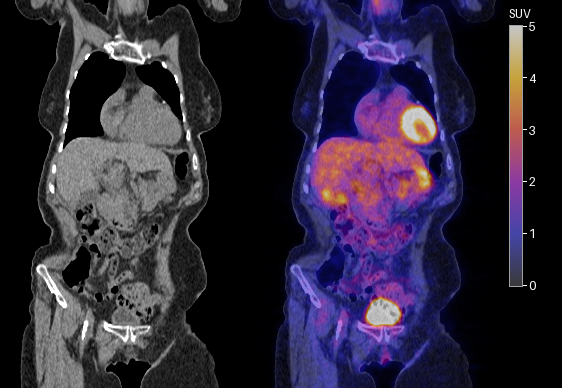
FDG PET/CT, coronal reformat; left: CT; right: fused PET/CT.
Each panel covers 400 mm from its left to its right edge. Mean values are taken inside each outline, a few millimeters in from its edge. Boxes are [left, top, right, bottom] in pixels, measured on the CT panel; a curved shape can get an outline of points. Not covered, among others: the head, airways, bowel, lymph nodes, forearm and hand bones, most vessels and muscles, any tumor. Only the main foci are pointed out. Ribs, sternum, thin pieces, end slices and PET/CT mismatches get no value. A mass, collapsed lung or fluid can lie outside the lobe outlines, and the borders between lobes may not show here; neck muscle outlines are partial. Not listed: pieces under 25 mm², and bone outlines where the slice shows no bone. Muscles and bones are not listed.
The plane lies in the front part of the trunk.
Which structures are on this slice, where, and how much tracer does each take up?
| Structure | Location | Uptake |
|---|---|---|
| urinary bladder | [112, 307, 139, 325] | peak above SUV 5, the top of the scale |
| gallbladder | [81, 191, 97, 201] | - |
| liver | [56, 137, 172, 209] | SUVmean 2.8 |
| right lower lobe | [65, 137, 71, 143] and [89, 135, 97, 136] | - |
| right middle lobe | [65, 88, 109, 138] | SUVmean 0.5 |
| left upper lobe | [136, 62, 181, 119] | SUVmean 0.4 |
| right upper lobe | [72, 52, 124, 93] | SUVmean 0.5 |
| pancreas | [106, 191, 122, 209] and [139, 180, 146, 196] | SUVmean 2.5 |
| stomach | [142, 171, 174, 209] | SUVmean 2.7 |
| myocardium | [147, 105, 181, 145] | above SUV 5, the top of the scale |
| right atrium | [100, 90, 121, 136] | SUVmean 1.9 |
| left ventricle | [156, 112, 176, 141] | SUVmean 3.7 |
| right ventricle | [119, 90, 159, 143] | SUVmean 2.2 |
| right external iliac or femoral artery | [79, 307, 90, 338] | - |
| right external iliac or femoral vein | [87, 313, 93, 329] | - |
| portal and splenic vein | [95, 167, 113, 183] | - |
| pulmonary artery | [141, 86, 151, 93] | - |
On PET there is increased uptake at [112, 298, 145, 325], in or next to the urinary bladder (peak above SUV 5, the top of the scale).
Focal uptake in the gallbladder, at [86, 199, 89, 201]: peak SUV 4.2 in this picture.